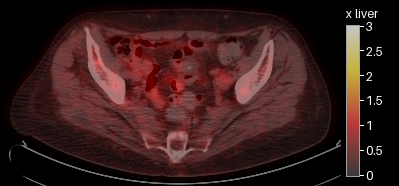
PET/CT with FDG, axial view; PET fused with CT.
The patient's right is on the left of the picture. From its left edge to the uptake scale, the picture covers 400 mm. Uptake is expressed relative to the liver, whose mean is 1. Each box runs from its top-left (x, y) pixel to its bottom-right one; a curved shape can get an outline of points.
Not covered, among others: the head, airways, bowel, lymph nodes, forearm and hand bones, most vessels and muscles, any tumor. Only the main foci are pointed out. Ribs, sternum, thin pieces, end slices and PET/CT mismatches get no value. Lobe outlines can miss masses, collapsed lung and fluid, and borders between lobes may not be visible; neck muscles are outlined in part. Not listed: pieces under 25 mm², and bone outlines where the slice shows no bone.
Pelvic level.
| Structure | Location | Uptake |
|---|---|---|
| left iliac artery | (227, 77) to (232, 81) | - |
| left iliac vein | (216, 76) to (228, 89) | - |
| right iliac vein | (131, 71) to (141, 81) | - |
| left gluteus maximus | outline (286, 101) (294, 103) (295, 110) (291, 119) (252, 135) (219, 153) (211, 151) (213, 142) (248, 114) | mean uptake 0.3 times the liver's |
| right gluteus maximus | outline (60, 96) (76, 98) (118, 119) (138, 136) (144, 151) (136, 152) (66, 118) (59, 108) | mean uptake 0.4 times the liver's |
| left gluteus medius | outline (288, 45) (297, 50) (302, 62) (303, 81) (299, 91) (284, 100) (250, 108) (287, 71) | mean uptake 0.3 times the liver's |
| right gluteus medius | outline (68, 41) (72, 44) (71, 71) (106, 106) (79, 96) (60, 93) (56, 89) (53, 80) (54, 60) (61, 45) | mean uptake 0.5 times the liver's |
| left gluteus minimus | outline (281, 41) (287, 44) (283, 71) (270, 87) (258, 93) (271, 75) (275, 65) (275, 48) | mean uptake 0.3 times the liver's |
| right gluteus minimus | outline (79, 36) (83, 40) (88, 71) (103, 94) (85, 81) (78, 72) (75, 40) | mean uptake 0.4 times the liver's |
| left iliopsoas | outline (260, 36) (266, 43) (259, 58) (247, 72) (239, 76) (236, 73) (238, 62) (252, 51) | mean uptake 0.4 times the liver's |
| right iliopsoas | outline (95, 33) (122, 64) (125, 70) (123, 77) (113, 73) (103, 63) (94, 39) | mean uptake 0.4 times the liver's |
| left ilium | (235, 40) to (273, 103) | mean uptake 0.5 times the liver's |
| right ilium | outline (86, 28) (96, 44) (103, 65) (124, 83) (123, 103) (113, 101) (89, 70) | mean uptake 0.7 times the liver's |
| sacrum | (143, 132) to (210, 162) | mean uptake 0.4 times the liver's |